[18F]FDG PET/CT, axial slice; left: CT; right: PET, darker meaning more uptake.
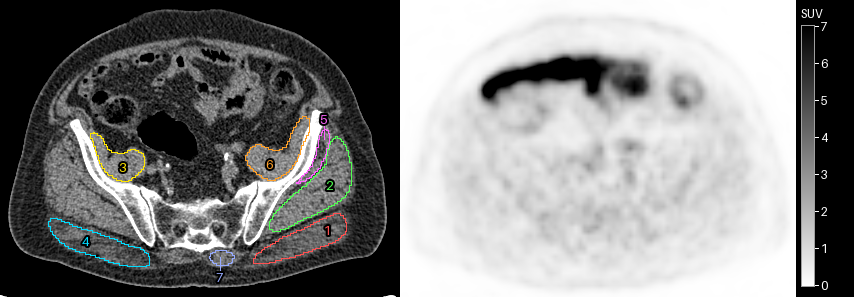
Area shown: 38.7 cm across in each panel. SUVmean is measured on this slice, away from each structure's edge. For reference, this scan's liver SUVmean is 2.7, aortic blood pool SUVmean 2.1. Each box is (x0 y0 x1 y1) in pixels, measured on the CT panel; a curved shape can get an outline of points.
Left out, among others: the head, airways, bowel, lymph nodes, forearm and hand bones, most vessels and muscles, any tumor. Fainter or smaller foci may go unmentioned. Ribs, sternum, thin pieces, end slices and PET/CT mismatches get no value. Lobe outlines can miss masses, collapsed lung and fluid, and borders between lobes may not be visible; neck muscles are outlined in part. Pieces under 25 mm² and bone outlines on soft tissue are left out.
Pelvic level.
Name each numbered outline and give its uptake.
1: left gluteus maximus, SUVmean 0.7
2: left gluteus medius, SUVmean 1.1
3: right iliopsoas, SUVmean 0.9
4: right gluteus maximus, SUVmean 0.7
5: left gluteus minimus
6: left iliopsoas, SUVmean 0.9
7: left deep back muscles, SUVmean 0.8
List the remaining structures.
Left iliac artery: (232 142 241 152)
Right iliac artery: (147 164 155 174)
Left iliac vein: (224 161 238 175)
Right iliac vein: (158 162 163 171)
Right deep back muscles: (162 249 192 263); SUVmean 0.9
Right gluteus medius: (45 146 126 229); SUVmean 1.0
Right gluteus minimus: outline 67,138 74,139 84,168 109,197 87,188 76,178 64,146; SUVmean 0.9
Left ilium: outline 313,110 323,113 326,120 318,130 311,165 278,196 260,234 249,245 244,242 244,221 258,194 258,182 275,181 293,168 309,135; SUVmean 1.3
Right ilium: outline 75,119 91,139 103,171 116,181 140,189 154,232 151,246 139,237 118,199 88,172 78,138 70,126; SUVmean 1.4
Sacrum: (142 186 255 252); SUVmean 1.4
There is increased uptake outside the named organs at (279 98 286 104) (peak SUV 4.7 in this picture). Uptake is also increased at (81 56 247 102) (peak above SUV 7, the top of the scale).